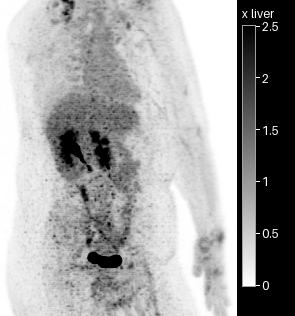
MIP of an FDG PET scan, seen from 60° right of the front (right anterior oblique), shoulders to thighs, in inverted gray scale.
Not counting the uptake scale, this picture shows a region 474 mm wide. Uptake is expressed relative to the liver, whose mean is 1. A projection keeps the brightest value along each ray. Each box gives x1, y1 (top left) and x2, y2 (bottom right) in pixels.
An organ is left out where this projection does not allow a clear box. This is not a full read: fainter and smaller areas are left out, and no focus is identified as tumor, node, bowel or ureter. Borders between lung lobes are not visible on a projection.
[{"structure": "heart", "location": "x1=82 y1=64 x2=144 y2=110", "uptake": "peak uptake 1.7 times the liver's mean"}, {"structure": "liver", "location": "x1=41 y1=89 x2=145 y2=194", "uptake": "projected value about 1.4 x the liver's mean"}, {"structure": "left kidney", "location": "x1=85 y1=125 x2=121 y2=182", "uptake": "peak over 2.5 x liver, where the scale ends"}, {"structure": "right kidney", "location": "x1=53 y1=132 x2=91 y2=185", "uptake": "peak over 2.5 x liver, where the scale ends"}, {"structure": "urinary bladder", "location": "x1=85 y1=249 x2=125 y2=274", "uptake": "peak over 2.5 x liver, where the scale ends"}]
Focal uptake in or next to an arm or hand, at x1=60 y1=0 x2=75 y2=16: peak over 2.5 x liver, where the scale ends. Focal uptake at the level of the lower neck or upper chest, 14 cm right of the midline, at x1=64 y1=15 x2=71 y2=23: peak uptake 1.8 times the liver's mean.
Further areas of uptake project over the abdomen or pelvis at x1=80 y1=185 x2=88 y2=201 and x1=85 y1=237 x2=92 y2=246; highest among them: peak over 2.5 x liver, where the scale ends.